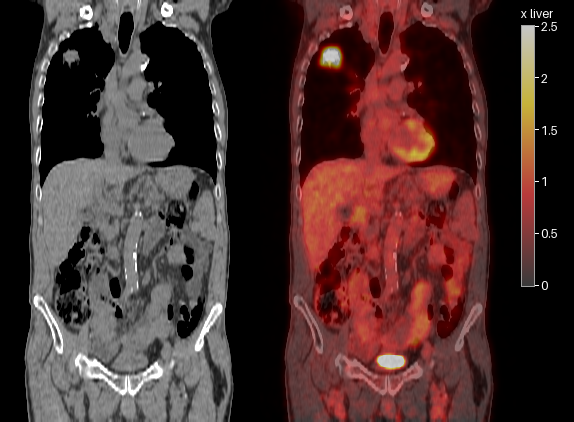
[18F]FDG PET/CT, coronal slice; CT on the left, PET fused with CT on the right.
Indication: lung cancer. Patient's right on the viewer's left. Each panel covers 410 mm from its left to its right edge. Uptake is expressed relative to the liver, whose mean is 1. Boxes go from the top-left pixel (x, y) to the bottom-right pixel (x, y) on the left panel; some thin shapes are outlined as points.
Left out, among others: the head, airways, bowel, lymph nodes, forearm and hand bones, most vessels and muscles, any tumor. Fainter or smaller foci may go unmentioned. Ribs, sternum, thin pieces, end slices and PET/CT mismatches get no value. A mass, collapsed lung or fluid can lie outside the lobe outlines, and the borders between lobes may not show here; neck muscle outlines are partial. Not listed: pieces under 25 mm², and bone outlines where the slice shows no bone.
The plane lies in the middle of the trunk.
[{"structure": "bladder", "location": "(113, 353) to (147, 371)", "uptake": "peak above the display maximum of 2.5 x liver"}, {"structure": "gallbladder", "location": "(78, 213) to (91, 221)"}, {"structure": "liver", "location": "(42, 159) to (144, 265) and (108, 203) to (114, 205)", "uptake": "mean uptake on this slice 1.0 times the whole liver's mean"}, {"structure": "lower lobe of the left lung", "location": "(152, 128) to (216, 180)", "uptake": "about 0.2 x liver"}, {"structure": "lower lobe of the right lung", "location": "(40, 119) to (103, 183)", "uptake": "about 0.2 x liver"}, {"structure": "middle lobe of the right lung", "location": "(42, 106) to (99, 133)", "uptake": "about 0.3 x liver"}, {"structure": "upper lobe of the left lung", "location": "(140, 22) to (213, 140)", "uptake": "about 0.2 x liver"}, {"structure": "upper lobe of the right lung", "location": "(42, 25) to (113, 115)", "uptake": "about 0.2 x liver"}, {"structure": "pancreas", "location": "(145, 188) to (164, 208) and (101, 219) to (118, 240)", "uptake": "about 0.7 x liver"}, {"structure": "spleen", "location": "(192, 191) to (214, 237)", "uptake": "about 0.6 x liver"}, {"structure": "stomach with its contents", "location": "(155, 166) to (194, 196)", "uptake": "about 0.9 x liver"}, {"structure": "left lobe of the thyroid", "location": "(134, 6) to (141, 24)"}, {"structure": "right lobe of the thyroid", "location": "(115, 6) to (118, 24)"}, {"structure": "heart muscle", "location": "outline (148, 119) (158, 119) (159, 122) (162, 122) (175, 141) (174, 149) (170, 155) (162, 158) (161, 162) (140, 162) (139, 158) (135, 158) (129, 152) (129, 144) (140, 156) (161, 156) (167, 149) (167, 138) (158, 127) (144, 127) (144, 122) (147, 122)", "uptake": "about 1.3 x liver"}, {"structure": "left atrium", "location": "(128, 131) to (135, 143)"}, {"structure": "right atrium", "location": "(99, 116) to (123, 155)", "uptake": "about 0.8 x liver"}, {"structure": "left ventricle", "location": "(132, 125) to (167, 155)", "uptake": "about 1.0 x liver"}, {"structure": "aorta", "location": "(124, 216) to (142, 287) and (113, 94) to (136, 127) and (121, 53) to (147, 77)", "uptake": "about 0.8 x liver"}, {"structure": "left external iliac artery", "location": "(165, 341) to (171, 349)"}, {"structure": "right common iliac artery", "location": "(121, 288) to (131, 299)"}, {"structure": "right iliac artery", "location": "(87, 334) to (93, 340)"}, {"structure": "left external iliac or femoral vein", "location": "(161, 347) to (170, 362)"}, {"structure": "right external iliac vein", "location": "(86, 341) to (90, 352)"}, {"structure": "IVC", "location": "(105, 150) to (120, 165)"}, {"structure": "portal or splenic vein", "location": "(92, 191) to (123, 215) and (145, 200) to (148, 205)"}, {"structure": "pulmonary artery", "location": "(125, 81) to (144, 102)", "uptake": "about 0.7 x liver"}, {"structure": "right gluteus medius", "location": "(30, 331) to (38, 352)"}, {"structure": "left gluteus minimus", "location": "(211, 322) to (218, 330) and (210, 341) to (212, 346)"}, {"structure": "right gluteus minimus", "location": "(38, 313) to (49, 352)", "uptake": "about 0.3 x liver"}, {"structure": "left iliopsoas muscle", "location": "(174, 322) to (203, 387)", "uptake": "about 0.3 x liver"}, {"structure": "right iliopsoas muscle", "location": "(58, 322) to (85, 358) and (53, 375) to (71, 390)", "uptake": "about 0.3 x liver"}, {"structure": "left pubis", "location": "outline (154, 363) (157, 363) (159, 368) (162, 369) (162, 374) (159, 374) (158, 377) (148, 377) (147, 380) (143, 381) (139, 390) (131, 396) (128, 390) (128, 378) (131, 375) (142, 375)", "uptake": "about 0.5 x liver"}, {"structure": "left iliac bone", "location": "outline (216, 303) (221, 303) (221, 312) (203, 334) (200, 349) (195, 349) (195, 344) (202, 333) (211, 309)", "uptake": "about 0.3 x liver"}, {"structure": "right acetabulum and pubis", "location": "outline (79, 353) (85, 356) (89, 363) (93, 363) (94, 359) (96, 359) (96, 362) (100, 363) (107, 372) (126, 378) (126, 393) (118, 393) (104, 377) (89, 377) (88, 374) (80, 374) (78, 366) (75, 365) (75, 359)", "uptake": "about 0.5 x liver"}, {"structure": "right iliac bone", "location": "outline (34, 297) (42, 297) (46, 303) (50, 315) (60, 331) (63, 344) (62, 352) (57, 352) (53, 346) (53, 334) (50, 325) (43, 313) (40, 312) (40, 309) (34, 305)", "uptake": "about 0.3 x liver"}, {"structure": "left clavicle", "location": "(161, 3) to (172, 18)"}, {"structure": "right clavicle", "location": "(80, 6) to (91, 18)"}, {"structure": "right ribs", "location": "(80, 22) to (90, 27) and (59, 34) to (68, 40) and (49, 44) to (56, 52) and (42, 63) to (48, 71) and (39, 78) to (44, 87) and (38, 94) to (43, 105) and (37, 119) to (41, 130) and (36, 147) to (40, 165) and (36, 184) to (41, 199)"}, {"structure": "left ribs", "location": "(164, 22) to (175, 27) and (185, 34) to (194, 40) and (198, 47) to (205, 55) and (204, 66) to (210, 71) and (210, 84) to (215, 93) and (212, 103) to (218, 115) and (214, 125) to (221, 140) and (216, 153) to (221, 168) and (216, 184) to (219, 196)"}]
There is a focus of increased uptake in the right lung field, in or next to the upper lobe of the right lung (peak above the display maximum of 2.5 x liver), at (60, 47) to (81, 68).